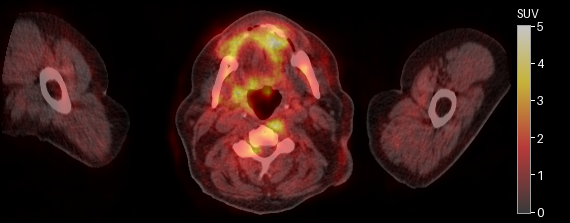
[18F]FDG PET/CT, axial slice; PET fused with CT.
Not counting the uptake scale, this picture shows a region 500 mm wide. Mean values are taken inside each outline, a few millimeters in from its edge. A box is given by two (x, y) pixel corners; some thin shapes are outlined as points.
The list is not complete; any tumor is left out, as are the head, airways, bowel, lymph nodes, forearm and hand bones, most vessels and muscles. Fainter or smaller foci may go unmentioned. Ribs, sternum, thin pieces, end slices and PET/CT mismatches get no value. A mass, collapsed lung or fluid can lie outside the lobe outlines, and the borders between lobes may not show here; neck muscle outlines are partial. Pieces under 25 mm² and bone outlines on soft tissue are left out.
Level of the middle cervical spine.
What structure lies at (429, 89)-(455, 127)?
Left humerus, SUVmean 0.5.
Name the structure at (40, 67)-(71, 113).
Right humerus, SUVmean 0.7.
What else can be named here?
Cervical vertebrae (parts of two levels): (251, 125)-(273, 144) and (269, 134)-(276, 144) and (251, 138)-(259, 146) and outline (284, 139) (293, 142) (293, 149) (277, 153) (262, 175) (260, 173) (263, 164) (259, 160) (251, 155) (243, 157) (234, 149) (235, 144) (243, 141) (250, 145) (258, 158) (268, 158)
There is a focus of increased uptake at the level of the middle of the neck, over 4 cm in front of the spine, near the midline (peak SUV 4.7 in this picture), at (248, 28)-(287, 61). A focus of increased uptake lies at the level of the middle of the neck, right of the midline, in front of the spine, at (233, 79)-(258, 106); peak SUV 4.1 in this picture. There is a focus of increased uptake at the level of the middle of the neck, left of the midline, next to the spine (peak SUV 4.1 in this picture), at (267, 120)-(282, 137). A focus of increased uptake lies at the level of the middle of the neck, over 4 cm in front of the spine, at (225, 34)-(246, 60); peak SUV 3.9 in this picture. A focus of increased uptake lies at the level of the middle of the neck, near the midline, in front of the spine, at (265, 86)-(269, 94); peak SUV 3.5 in this picture. At the edge of a vertebra, degenerative change or muscle can take up FDG; infection, inflammation or a tumor can look the same.